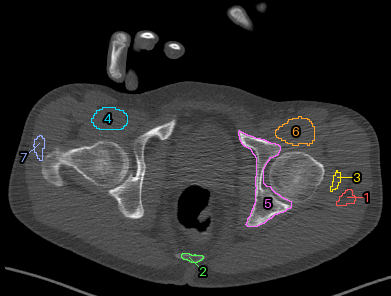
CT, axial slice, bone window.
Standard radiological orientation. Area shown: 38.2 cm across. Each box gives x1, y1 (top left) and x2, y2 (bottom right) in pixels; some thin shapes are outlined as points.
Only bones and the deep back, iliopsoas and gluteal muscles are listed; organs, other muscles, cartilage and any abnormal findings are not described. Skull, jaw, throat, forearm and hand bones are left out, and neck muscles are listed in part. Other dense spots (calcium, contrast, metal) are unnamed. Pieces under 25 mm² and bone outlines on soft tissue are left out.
Pelvic level.
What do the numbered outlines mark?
1: left gluteus medius
2: coccyx or lowest sacrum
3: left gluteus minimus
4: right iliopsoas
5: left hip bone around the acetabulum
6: left iliopsoas
7: right gluteus medius
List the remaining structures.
Right acetabulum, superior pubic ramus and ischium: outline 173,118 175,125 170,135 165,140 153,137 144,147 143,216 129,219 119,211 108,191 136,170 134,141
Left femur: x1=269 y1=151 x2=325 y2=203
Right femur: x1=41 y1=140 x2=129 y2=187
Left gluteus maximus: x1=214 y1=204 x2=360 y2=271
Right gluteus maximus: outline 36,184 53,192 84,196 117,226 141,233 161,244 169,260 164,266 136,262 75,232 48,223 34,208 33,187